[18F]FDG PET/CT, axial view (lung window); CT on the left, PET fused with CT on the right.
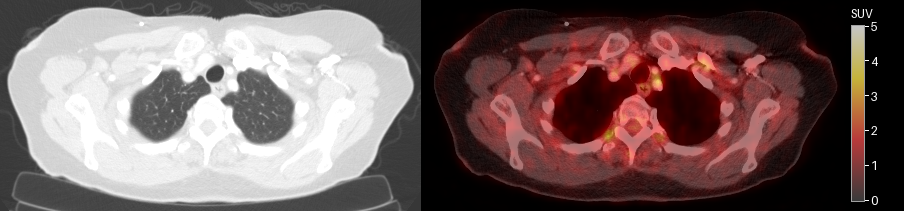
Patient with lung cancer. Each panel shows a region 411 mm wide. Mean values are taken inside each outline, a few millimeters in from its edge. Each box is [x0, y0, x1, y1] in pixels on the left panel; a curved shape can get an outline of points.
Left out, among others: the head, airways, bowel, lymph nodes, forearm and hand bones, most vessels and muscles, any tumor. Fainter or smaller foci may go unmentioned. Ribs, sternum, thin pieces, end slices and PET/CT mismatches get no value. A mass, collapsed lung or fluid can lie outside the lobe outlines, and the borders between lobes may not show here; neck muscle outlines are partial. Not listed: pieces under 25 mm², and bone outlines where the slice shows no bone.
The slice passes through the thoracic inlet.
| Structure | Location | Uptake |
|---|---|---|
| left upper lobe | [221, 68, 294, 144] | SUVmean 0.6 |
| right upper lobe | [129, 69, 209, 141] | SUVmean 0.6 |
| left deep back muscles | [212, 140, 239, 165] | SUVmean 1.2 |
| right deep back muscles | [173, 142, 202, 167] | SUVmean 1.3 |
| left clavicle | [228, 33, 255, 57] | SUVmean 1.4 |
| right clavicle | [173, 34, 202, 60] | SUVmean 1.2 |
| left scapula | outline 340,96 352,102 354,108 337,125 329,153 330,166 318,171 322,151 317,147 293,159 319,133 332,103 | SUVmean 1.0 |
| right scapula | outline 76,93 88,99 99,127 113,142 98,139 93,143 95,168 85,163 81,123 66,108 66,102 | SUVmean 1.1 |
| vertebrae (parts of three levels) | [200, 95, 223, 108] and outline 198,105 222,112 220,125 229,131 212,145 206,164 204,146 193,138 190,129 197,128 209,137 218,126 211,117 204,117 196,124 193,114 and [178, 143, 188, 150] | SUVmean 1.5 |
| right ribs | [143, 66, 160, 84] and [118, 100, 128, 113] and [116, 120, 126, 133] and [136, 141, 176, 153] | - |
| left ribs | [269, 72, 286, 88] and [297, 103, 306, 116] and [225, 108, 238, 133] and [293, 123, 305, 136] and [240, 144, 279, 154] | - |